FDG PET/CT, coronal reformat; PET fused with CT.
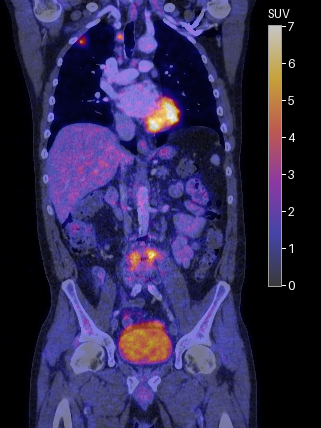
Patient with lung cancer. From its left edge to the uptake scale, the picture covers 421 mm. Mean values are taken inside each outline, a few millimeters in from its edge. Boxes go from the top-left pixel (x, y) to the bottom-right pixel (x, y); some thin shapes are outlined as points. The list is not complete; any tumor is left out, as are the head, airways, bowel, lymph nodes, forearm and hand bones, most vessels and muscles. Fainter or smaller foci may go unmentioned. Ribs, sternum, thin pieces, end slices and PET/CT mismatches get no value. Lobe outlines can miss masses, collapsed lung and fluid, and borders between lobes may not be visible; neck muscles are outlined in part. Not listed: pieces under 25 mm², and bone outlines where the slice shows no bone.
The plane lies in the middle of the trunk.
The urinary bladder is at (118, 329) to (170, 363), peak SUV 5.7 in this picture. Liver (46, 123) to (120, 222) and (127, 151) to (133, 164): SUVmean about 2.1. Left lower lobe at outline (194, 120) (218, 123) (223, 145) (219, 133) (214, 128) (200, 124) (172, 128) (166, 134) (163, 143) (156, 145) (155, 135) (157, 133) (167, 131) (178, 123). Right lower lobe outline (107, 110) (111, 116) (108, 124) (104, 125) (91, 121) (67, 123) (59, 127) (47, 149) (51, 125) (55, 120) (73, 112) (105, 112) and (125, 140) to (136, 151): SUVmean about 0.5, well below the liver. Right middle lobe, (54, 86) to (108, 120), SUVmean about 0.6, well below the liver. Left upper lobe (153, 22) to (218, 122): SUVmean about 0.6, well below the liver. Right upper lobe (55, 22) to (112, 92): SUVmean about 0.5, well below the liver. The pancreas is at (157, 166) to (168, 177). Spleen: (211, 154) to (218, 164). Stomach (157, 146) to (175, 158): SUVmean about 2.2, similar to the liver. Myocardium (148, 97) to (178, 130): SUVmean about 6.3, well above the liver. The left atrium is at (117, 82) to (158, 118), SUVmean about 1.9, similar to the liver. Right atrium, (114, 111) to (128, 122), SUVmean about 1.2, below the liver. Left ventricle at (151, 106) to (161, 118). Aorta (137, 187) to (150, 235) and (137, 36) to (156, 51): SUVmean about 2.0, similar to the liver. Left iliac artery at (147, 281) to (160, 299) and (167, 311) to (173, 321). Right common iliac artery: (131, 281) to (140, 295). The right iliac artery is at (113, 311) to (117, 316). Left iliac vein: (169, 322) to (176, 335). Right iliac vein: (110, 318) to (117, 330) and (126, 279) to (133, 285). Inferior vena cava (118, 148) to (131, 237) and (115, 116) to (134, 141) and (123, 269) to (133, 275): SUVmean about 1.6, below the liver. Portal and splenic vein at (151, 169) to (155, 175) and (94, 169) to (97, 171). Pulmonary artery (114, 60) to (152, 83): SUVmean about 1.8, similar to the liver. Left gluteus medius (223, 296) to (239, 353): SUVmean about 1.1. The right gluteus medius is at (45, 302) to (66, 351), SUVmean about 1.1. Left gluteus minimus, (212, 309) to (225, 356), SUVmean about 1.1. Right gluteus minimus (65, 300) to (76, 341): SUVmean about 1.0. Left iliopsoas, outline (164, 254) (183, 279) (188, 303) (191, 307) (206, 295) (212, 285) (215, 287) (211, 304) (186, 333) (179, 331) (177, 318) (165, 289) (164, 272) (161, 268) (161, 260) (164, 258) and (205, 377) to (214, 391), SUVmean about 0.9. The right iliopsoas is at (77, 281) to (114, 330) and (71, 376) to (82, 387), SUVmean about 0.8. The left ilium and acetabulum are at outline (219, 281) (227, 283) (228, 290) (211, 319) (211, 325) (208, 330) (210, 344) (207, 344) (206, 347) (196, 346) (187, 353) (182, 353) (180, 356) (180, 368) (176, 368) (174, 365) (176, 344) (181, 337) (194, 328) (208, 310) (214, 300), SUVmean about 1.4. The left pubic bone is at (148, 374) to (159, 390). Right ilium and acetabulum, outline (66, 279) (72, 281) (75, 295) (93, 325) (110, 337) (113, 342) (114, 363) (112, 366) (108, 365) (108, 356) (105, 351) (93, 345) (84, 345) (79, 340) (81, 327) (76, 311) (71, 300) (61, 288) (62, 282), SUVmean about 1.4. Right pubic bone at (127, 375) to (138, 392). Left clavicle at (164, 3) to (174, 11). The right clavicle is at (87, 2) to (96, 11). Left femur, (185, 346) to (214, 373) and (218, 412) to (231, 427), SUVmean about 0.5. The right femur is at (70, 342) to (103, 373) and (52, 397) to (70, 427), SUVmean about 0.6. Left humerus, (207, 0) to (229, 18), SUVmean about 0.6. Right humerus, (34, 0) to (60, 21), SUVmean about 0.6. Vertebra at (149, 254) to (152, 257). Right ribs at (85, 19) to (99, 26) and (69, 37) to (76, 42) and (57, 58) to (61, 65) and (53, 79) to (56, 85) and (49, 97) to (54, 104) and (47, 112) to (53, 120) and (45, 129) to (49, 137) and (41, 148) to (46, 158) and (43, 174) to (47, 182) and (47, 206) to (51, 214). The left ribs are at (163, 19) to (175, 27) and (187, 37) to (195, 42) and (201, 54) to (206, 62) and (208, 74) to (213, 81) and (214, 89) to (217, 96) and (217, 107) to (221, 115) and (220, 124) to (225, 131) and (225, 142) to (230, 150) and (226, 167) to (230, 175) and (228, 196) to (231, 203).
A focus of increased uptake lies in the abdomen, near the midline, at (145, 249) to (156, 261); peak SUV 6.4 in this picture. Focal uptake in the chest, right of the midline, at (117, 33) to (122, 39): peak SUV 5.0 in this picture. A focus of increased uptake lies in the right lung field, in or next to the right upper lobe, at (77, 36) to (85, 45); peak SUV 4.7 in this picture. At the edge of a vertebra, degenerative change or muscle can take up FDG; infection, inflammation or a tumor can look the same.
There is also increased uptake at (130, 252) to (139, 265) (peak SUV 5.3 in this picture).